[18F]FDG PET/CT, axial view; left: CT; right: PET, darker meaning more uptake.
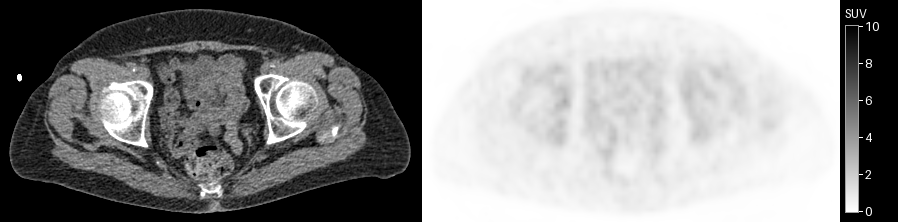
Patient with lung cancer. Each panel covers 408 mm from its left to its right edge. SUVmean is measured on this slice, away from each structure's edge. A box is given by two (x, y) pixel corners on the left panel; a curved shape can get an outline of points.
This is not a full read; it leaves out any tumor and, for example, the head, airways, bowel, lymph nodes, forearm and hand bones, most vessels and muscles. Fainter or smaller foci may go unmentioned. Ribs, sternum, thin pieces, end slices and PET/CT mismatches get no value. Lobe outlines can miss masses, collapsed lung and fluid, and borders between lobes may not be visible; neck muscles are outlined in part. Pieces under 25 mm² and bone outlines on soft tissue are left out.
Pelvis.
| Structure | Location | Uptake |
|---|---|---|
| left external iliac or femoral artery | (271, 58)-(279, 67) | - |
| right external iliac or femoral artery | (128, 63)-(136, 71) | - |
| left external iliac or femoral vein | (260, 63)-(270, 73) | - |
| right external iliac or femoral vein | (137, 66)-(148, 79) | - |
| left gluteus maximus | outline (352, 135) (361, 138) (361, 145) (342, 159) (295, 174) (253, 193) (237, 190) (241, 178) (275, 158) (330, 145) | SUVmean about 0.6 |
| right gluteus maximus | outline (64, 151) (119, 158) (138, 168) (180, 181) (187, 194) (172, 197) (138, 190) (110, 174) (84, 170) (64, 162) (61, 159) | SUVmean about 0.7 |
| right gluteus medius | (48, 97)-(87, 147) | SUVmean about 0.8 |
| left gluteus minimus | (323, 104)-(331, 117) and (331, 89)-(334, 96) | - |
| right gluteus minimus | outline (78, 92) (82, 94) (83, 108) (107, 132) (105, 139) (89, 133) (78, 120) (75, 114) | SUVmean about 0.8 |
| left iliopsoas | (275, 55)-(321, 76) | SUVmean about 1.3 |
| right iliopsoas | (84, 60)-(134, 80) | SUVmean about 1.3 |
| left hip bone around the acetabulum | (254, 74)-(305, 144) | SUVmean about 1.9 |
| right ilium and acetabulum | (103, 80)-(153, 147) | SUVmean about 1.9 |
| coccyx or lowest sacrum | (200, 183)-(220, 196) | - |
| left femur | (275, 79)-(317, 122) and (322, 126)-(337, 139) | SUVmean about 1.3 |
| right femur | (98, 92)-(132, 122) | SUVmean about 1.0 |